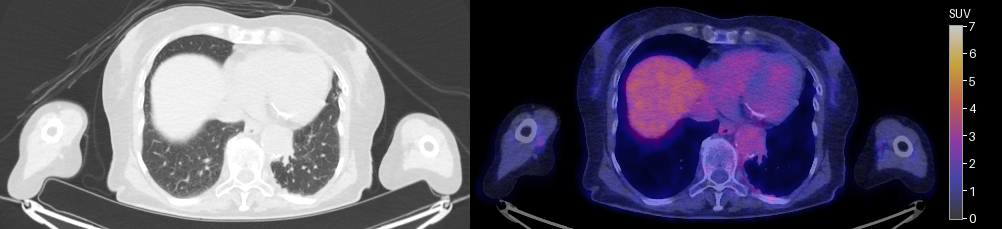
18F-FDG PET/CT, axial slice (lung window); left: CT; right: fused PET/CT.
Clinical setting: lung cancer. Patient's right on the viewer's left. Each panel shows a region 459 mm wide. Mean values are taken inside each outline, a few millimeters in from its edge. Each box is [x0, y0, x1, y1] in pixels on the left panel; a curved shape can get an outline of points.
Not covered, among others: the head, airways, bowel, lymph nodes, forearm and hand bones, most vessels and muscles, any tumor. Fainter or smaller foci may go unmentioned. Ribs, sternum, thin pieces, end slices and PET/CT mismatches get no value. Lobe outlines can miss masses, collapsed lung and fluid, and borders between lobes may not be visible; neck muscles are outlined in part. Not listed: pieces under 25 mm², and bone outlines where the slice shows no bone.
Level of the lung bases and upper abdomen.
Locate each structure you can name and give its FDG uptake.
Anatomy and uptake:
- Liver: [152, 57, 224, 136]; SUVmean 3.4
- Left lower lobe: [270, 101, 338, 196]; SUVmean 0.8, well below the liver
- Right lower lobe: [142, 69, 243, 197]; SUVmean 0.8, well below the liver
- Right middle lobe: [152, 35, 232, 69]; SUVmean 0.5, well below the liver
- Left upper lobe: [326, 74, 341, 103]
- Myocardium: outline 302,54 313,54 323,60 329,73 328,90 323,105 311,119 291,123 272,111 267,93 281,70; SUVmean 1.7, below the liver
- Right atrium: [228, 78, 255, 108]; SUVmean 2.5, below the liver
- Left ventricle: [279, 60, 322, 115]; SUVmean 2.3, below the liver
- Right ventricle: [236, 48, 300, 95]; SUVmean 2.5, below the liver
- Aorta: [261, 124, 291, 157]; SUVmean 2.7, below the liver
- Inferior vena cava: [216, 100, 243, 120]; SUVmean 2.5, below the liver
- Left deep back muscles: [249, 192, 284, 209]; SUVmean 1.0
- Right deep back muscles: [204, 192, 239, 208]; SUVmean 1.1
- Left humerus: [419, 136, 438, 156]; SUVmean 0.6
- Right humerus: [41, 118, 62, 142]; SUVmean 0.6
- Sternum: [236, 31, 260, 42]
- Vertebrae (parts of two levels): [215, 139, 272, 195] and [240, 192, 247, 209]; SUVmean 1.6
- Right ribs: [148, 43, 163, 60] and [140, 74, 144, 87] and [138, 95, 143, 108] and [139, 121, 143, 134] and [138, 155, 146, 173] and [170, 198, 200, 204]
- Left ribs: [335, 69, 344, 83] and [341, 83, 347, 95] and [339, 99, 344, 111] and [338, 123, 342, 135] and [335, 159, 342, 176] and [280, 194, 312, 203]